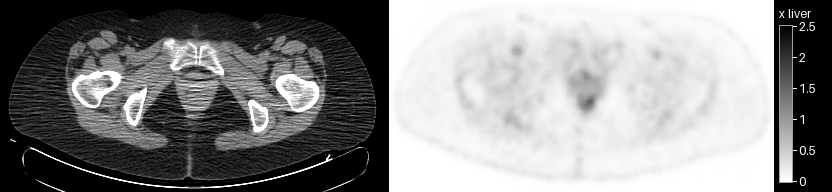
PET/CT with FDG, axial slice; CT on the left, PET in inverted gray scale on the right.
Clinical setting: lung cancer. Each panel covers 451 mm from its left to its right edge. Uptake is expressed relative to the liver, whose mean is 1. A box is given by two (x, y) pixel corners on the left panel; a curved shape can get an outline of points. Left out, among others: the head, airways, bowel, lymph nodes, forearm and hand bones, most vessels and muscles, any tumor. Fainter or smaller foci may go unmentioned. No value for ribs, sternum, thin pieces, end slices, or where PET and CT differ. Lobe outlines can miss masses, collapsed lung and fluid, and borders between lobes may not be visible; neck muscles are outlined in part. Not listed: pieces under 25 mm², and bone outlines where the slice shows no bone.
Pelvic level.
Left gluteus maximus, (217, 115)-(312, 150), mean uptake 0.2 times the liver's. The right gluteus maximus is at (76, 108)-(165, 148), mean uptake 0.3 times the liver's. The left iliopsoas is at (275, 61)-(289, 73). Right iliopsoas at (101, 53)-(118, 67). Left pubic bone, (198, 43)-(223, 74), mean uptake 0.5 times the liver's. The left ischium is at (248, 100)-(268, 132), mean uptake 0.3 times the liver's. Right pubic bone (164, 40)-(196, 70): mean uptake 0.5 times the liver's. Right ischium, (124, 88)-(146, 125), mean uptake 0.4 times the liver's. Left femur (275, 74)-(318, 112): mean uptake 0.2 times the liver's. Right femur, (72, 70)-(122, 108), mean uptake 0.3 times the liver's.